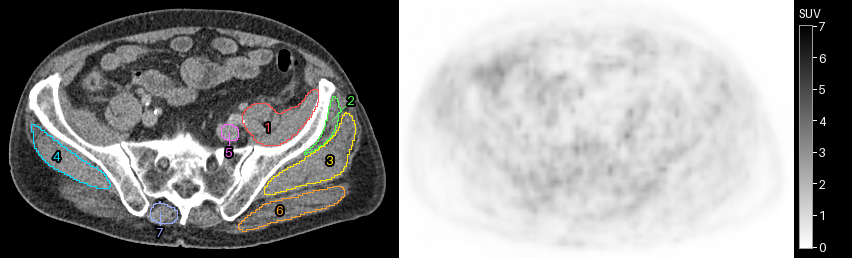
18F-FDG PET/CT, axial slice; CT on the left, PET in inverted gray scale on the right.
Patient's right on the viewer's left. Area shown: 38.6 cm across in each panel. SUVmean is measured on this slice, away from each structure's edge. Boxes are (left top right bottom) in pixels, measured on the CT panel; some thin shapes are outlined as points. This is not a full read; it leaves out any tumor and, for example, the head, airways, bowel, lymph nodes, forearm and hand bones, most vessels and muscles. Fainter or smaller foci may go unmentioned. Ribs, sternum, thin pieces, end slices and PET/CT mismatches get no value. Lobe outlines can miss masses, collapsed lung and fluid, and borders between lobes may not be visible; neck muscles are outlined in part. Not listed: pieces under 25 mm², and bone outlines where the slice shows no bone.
Pelvic level.
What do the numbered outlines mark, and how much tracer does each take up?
1: left iliopsoas muscle, mean SUV 0.9
2: left gluteus minimus, mean SUV 0.9
3: left gluteus medius, mean SUV 0.8
4: right gluteus medius, mean SUV 0.7
5: left iliac vein, mean SUV 2.0
6: left gluteus maximus, mean SUV 0.7
7: right paraspinal muscles, mean SUV 0.8
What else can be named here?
Left iliac artery: (231 113 241 123)
Right iliac artery: (141 95 150 105)
Right iliac vein: (142 110 155 126)
Left paraspinal muscles: (191 207 217 226); mean SUV 1.1
Right gluteus maximus: (58 181 121 220); mean SUV 0.5
Right iliopsoas muscle: (61 93 140 143); mean SUV 0.9
Left iliac bone: outline 321,80 329,81 334,89 317,139 278,166 238,216 232,220 224,219 221,207 235,194 248,156 255,146 280,146 301,131 318,106; mean SUV 1.4
Right iliac bone: outline 56,72 60,73 58,100 70,128 96,146 123,143 121,149 129,161 130,171 147,201 146,211 141,216 128,211 113,181 97,162 54,135 31,108 31,89; mean SUV 1.2
Sacrum: (124 135 247 220); mean SUV 1.4